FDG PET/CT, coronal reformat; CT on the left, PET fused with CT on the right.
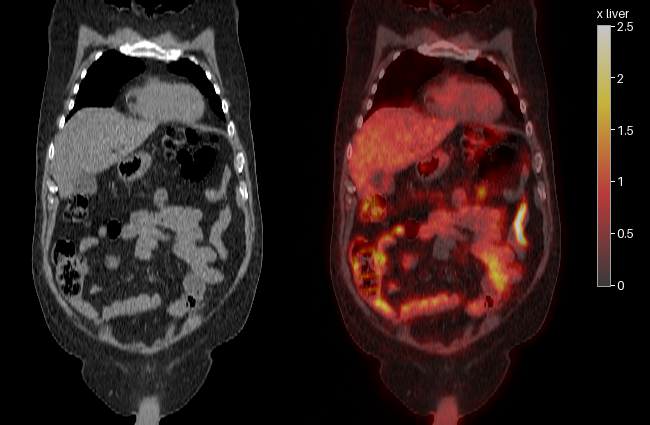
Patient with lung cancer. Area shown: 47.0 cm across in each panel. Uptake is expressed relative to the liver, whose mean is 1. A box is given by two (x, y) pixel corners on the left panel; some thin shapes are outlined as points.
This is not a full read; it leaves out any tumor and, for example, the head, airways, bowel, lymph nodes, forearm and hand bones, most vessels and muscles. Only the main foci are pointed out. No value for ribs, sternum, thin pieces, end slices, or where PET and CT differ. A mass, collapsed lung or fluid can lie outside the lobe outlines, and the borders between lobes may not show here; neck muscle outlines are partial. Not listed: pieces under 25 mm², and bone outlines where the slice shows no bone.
The plane lies in the front part of the trunk.
Gallbladder, (73, 172)-(96, 196), mean uptake 0.6 times the liver's. Liver, (53, 109)-(156, 199), mean uptake on this slice 0.9 times the whole liver's mean. Right middle lobe (72, 78)-(127, 111): mean uptake 0.2 times the liver's. Left upper lobe, outline (183, 59) (187, 59) (188, 62) (192, 62) (193, 66) (201, 69) (213, 87) (215, 96) (218, 97) (224, 118) (220, 118) (218, 112) (214, 111) (207, 94) (202, 93) (200, 87) (197, 86) (194, 80) (190, 80) (187, 74) (169, 71) (168, 66) (171, 65) (171, 62) (182, 62), mean uptake 0.1 times the liver's. Right upper lobe (82, 53)-(144, 83): mean uptake 0.2 times the liver's. The stomach is at (117, 153)-(150, 180), mean uptake 0.6 times the liver's. Myocardium: (165, 84)-(204, 124). The left ventricle is at (173, 91)-(199, 118), mean uptake 0.6 times the liver's. Right ventricle (132, 78)-(172, 121): mean uptake 0.6 times the liver's. The sternum is at (128, 41)-(170, 58). Right ribs at (96, 53)-(101, 58) and (81, 69)-(85, 77) and (74, 84)-(78, 93) and (69, 100)-(73, 108) and (59, 116)-(63, 127) and (49, 144)-(52, 158). The left ribs are at (191, 56)-(196, 65) and (206, 72)-(210, 80) and (214, 84)-(219, 93) and (222, 100)-(226, 111) and (228, 122)-(233, 133).
There is also increased uptake at (217, 206)-(226, 243) (peak above 2.5 times the liver's mean, the top of the scale), outside the named organs.